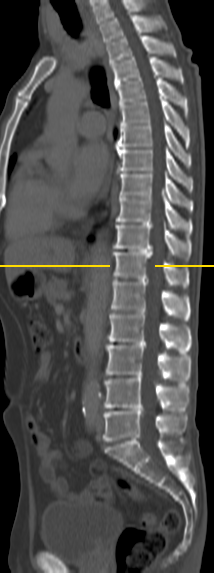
Sagittal CT along the spine; the yellow line, broken over the vertebra, marks the level of the next picture.
The line crosses the T12 vertebral body.
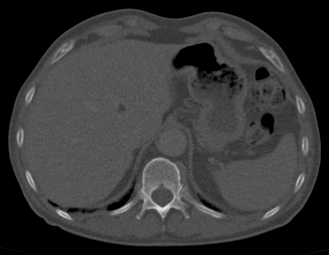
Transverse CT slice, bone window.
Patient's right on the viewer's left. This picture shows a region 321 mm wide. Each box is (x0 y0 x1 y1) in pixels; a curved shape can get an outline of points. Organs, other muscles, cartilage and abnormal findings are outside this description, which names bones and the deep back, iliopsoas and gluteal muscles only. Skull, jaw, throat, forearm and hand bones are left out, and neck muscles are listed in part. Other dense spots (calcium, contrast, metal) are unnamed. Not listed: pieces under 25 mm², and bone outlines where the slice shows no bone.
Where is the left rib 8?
At (296 95 304 112).
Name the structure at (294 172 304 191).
Left rib 10.
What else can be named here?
Left rib 7: (259 47 283 71)
Left rib 12: (184 190 224 217)
Right rib 12: (110 194 140 214)
Right rib 11: (56 209 70 219)
T12: (137 158 187 219)
Right rib 7: (53 44 72 62)
Right rib 10: (25 170 35 189)
Right paraspinal muscles: (96 213 158 234)
Left rib 9: (302 136 307 154)
Left rib 11: (264 206 280 217)
Left paraspinal muscles: (168 212 232 235)
Right rib 9: (17 129 23 145)
Right rib 8: (25 87 33 102)